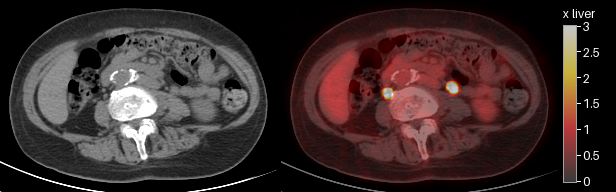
FDG PET/CT, axial view; left: CT; right: fused PET/CT.
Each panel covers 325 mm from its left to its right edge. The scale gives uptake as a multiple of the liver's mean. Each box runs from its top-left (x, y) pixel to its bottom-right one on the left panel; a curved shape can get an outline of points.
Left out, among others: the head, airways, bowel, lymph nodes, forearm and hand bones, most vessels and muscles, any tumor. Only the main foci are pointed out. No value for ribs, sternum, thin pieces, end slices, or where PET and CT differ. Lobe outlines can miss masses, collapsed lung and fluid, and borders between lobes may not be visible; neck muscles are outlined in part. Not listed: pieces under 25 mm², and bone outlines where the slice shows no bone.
Abdomen.
Anatomy and uptake:
- Left kidney: (192, 100) to (215, 119)
- Liver: (38, 51) to (75, 123); here 0.9 times the whole liver's mean
- Aorta: (115, 70) to (135, 84)
- Left deep back muscles: (148, 128) to (195, 158); mean uptake 0.3 times the liver's
- Right deep back muscles: (81, 139) to (137, 163); mean uptake 0.3 times the liver's
- Left psoas: (158, 93) to (187, 118); mean uptake 0.3 times the liver's
- Right psoas: (95, 101) to (109, 127); mean uptake 0.4 times the liver's
- Vertebrae (parts of two levels): (110, 88) to (149, 120) and (144, 119) to (156, 132) and (125, 125) to (150, 159) and (121, 126) to (127, 132)
There is increased uptake at (165, 81) to (176, 92) and (102, 88) to (111, 98) (highest among them: peak above 3 times the liver's mean, the top of the scale).